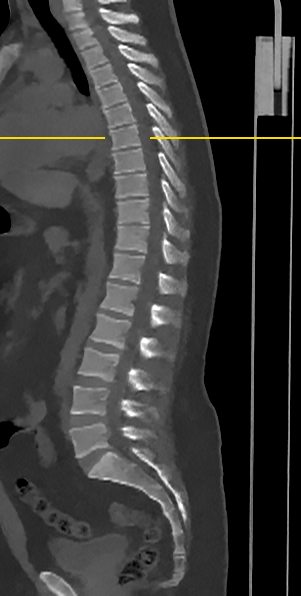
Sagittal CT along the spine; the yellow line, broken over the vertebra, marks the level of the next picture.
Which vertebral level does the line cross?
The slice is at T7.
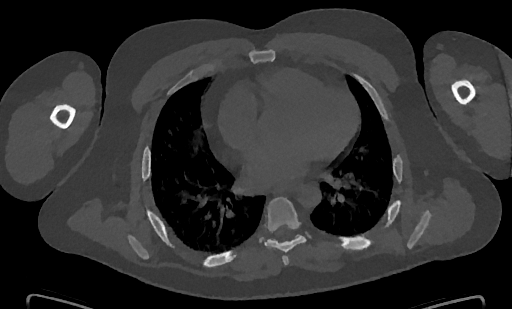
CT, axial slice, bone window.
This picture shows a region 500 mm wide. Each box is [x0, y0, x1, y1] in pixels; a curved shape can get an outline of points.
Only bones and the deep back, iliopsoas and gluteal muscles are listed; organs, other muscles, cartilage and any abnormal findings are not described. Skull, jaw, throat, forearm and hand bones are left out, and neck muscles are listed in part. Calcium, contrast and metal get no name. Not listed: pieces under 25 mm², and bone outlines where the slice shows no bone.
On this slice:
- Part of T6: [282, 257, 287, 265]
- T7 vertebra: [267, 199, 300, 231] and [265, 237, 304, 253]
- Left 4th rib: outline 354,73 367,81 376,90 388,119 381,116 368,90 354,76
- Left 5th rib: [394, 155, 402, 183]
- Left 6th rib: [385, 201, 399, 226]
- Left 7th rib: [335, 237, 370, 249]
- Right 4th rib: [167, 70, 196, 94]
- Right 5th rib: [141, 146, 150, 180]
- Right 6th rib: outline 147,210 150,210 162,221 166,237 174,248 167,245 155,231 151,220 147,216
- Right 7th rib: [203, 250, 239, 266]
- Sternum: [249, 49, 275, 63]
- Left humerus: [451, 79, 476, 104]
- Right humerus: [49, 103, 74, 127]
- Left scapula: outline 427,211 429,211 430,217 426,228 418,241 412,247 408,247 408,240
- Right scapula: [130, 238, 146, 257]
- Left deep back muscles: [291, 244, 334, 263]
- Right deep back muscles: [237, 249, 280, 271]